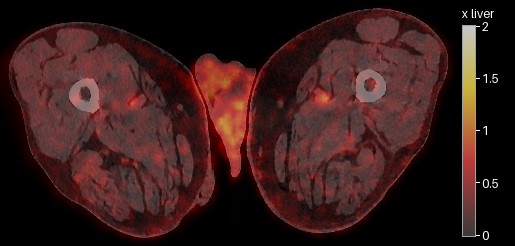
[18F]FDG PET/CT, axial view; fused image.
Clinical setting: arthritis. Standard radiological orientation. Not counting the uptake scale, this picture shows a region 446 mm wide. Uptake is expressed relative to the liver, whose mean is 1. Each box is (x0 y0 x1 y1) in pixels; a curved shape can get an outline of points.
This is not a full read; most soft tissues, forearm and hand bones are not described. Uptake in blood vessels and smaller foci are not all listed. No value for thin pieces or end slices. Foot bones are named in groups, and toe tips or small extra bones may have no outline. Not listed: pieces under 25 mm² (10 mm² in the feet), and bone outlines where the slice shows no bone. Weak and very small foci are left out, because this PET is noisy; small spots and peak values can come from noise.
Thigh level.
| Structure | Location | Uptake |
|---|---|---|
| left femur | (356 68 385 101) | mean uptake 0.2 times the liver's |
| right femur | (69 77 98 112) | mean uptake 0.2 times the liver's |